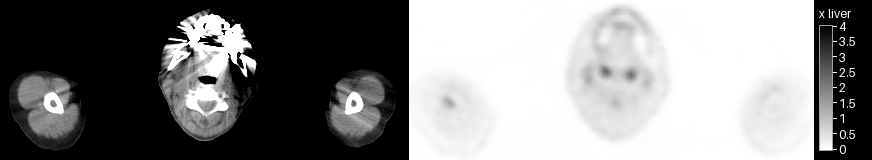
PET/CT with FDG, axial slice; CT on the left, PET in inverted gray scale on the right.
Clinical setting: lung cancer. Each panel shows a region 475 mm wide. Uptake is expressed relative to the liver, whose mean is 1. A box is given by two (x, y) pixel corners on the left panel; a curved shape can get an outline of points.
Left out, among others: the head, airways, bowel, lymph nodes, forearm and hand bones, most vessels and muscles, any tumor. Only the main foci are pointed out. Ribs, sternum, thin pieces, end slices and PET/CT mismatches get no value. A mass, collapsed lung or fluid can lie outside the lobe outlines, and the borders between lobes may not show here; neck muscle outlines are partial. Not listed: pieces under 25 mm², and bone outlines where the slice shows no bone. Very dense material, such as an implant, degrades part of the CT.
Level of the middle cervical spine.
[{"structure": "left humerus", "location": "(346, 92)-(362, 113)", "uptake": "mean uptake 0.4 times the liver's"}, {"structure": "right humerus", "location": "(44, 93)-(62, 112)", "uptake": "mean uptake 0.4 times the liver's"}, {"structure": "cervical vertebra", "location": "(186, 88)-(229, 113)"}]
Focal uptake at the level of the middle of the neck, right of the midline, in front of the spine, at (191, 66)-(202, 76): peak uptake 2.3 times the liver's mean. A focus of increased uptake lies at the level of the middle of the neck, left of the midline, in front of the spine, at (216, 69)-(226, 79); peak uptake 2.2 times the liver's mean.